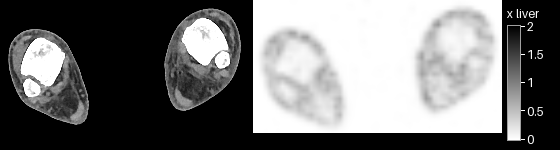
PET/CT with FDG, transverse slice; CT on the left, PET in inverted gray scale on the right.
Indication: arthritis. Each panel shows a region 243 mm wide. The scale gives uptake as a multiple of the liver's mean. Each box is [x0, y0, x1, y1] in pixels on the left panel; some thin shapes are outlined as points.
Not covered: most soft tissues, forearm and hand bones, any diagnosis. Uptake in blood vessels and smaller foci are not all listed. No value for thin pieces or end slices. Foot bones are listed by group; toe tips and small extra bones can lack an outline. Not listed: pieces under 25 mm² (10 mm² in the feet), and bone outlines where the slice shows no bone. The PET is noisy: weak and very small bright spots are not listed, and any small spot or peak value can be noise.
The slice passes through the ankles or feet.
[{"structure": "left fibula", "location": "[214, 50, 230, 68]"}, {"structure": "right fibula", "location": "[22, 78, 40, 97]", "uptake": "mean uptake 0.2 times the liver's"}, {"structure": "left tibia", "location": "[182, 18, 227, 65]", "uptake": "mean uptake 0.1 times the liver's"}, {"structure": "right tibia", "location": "[21, 38, 64, 86]", "uptake": "mean uptake 0.1 times the liver's"}]